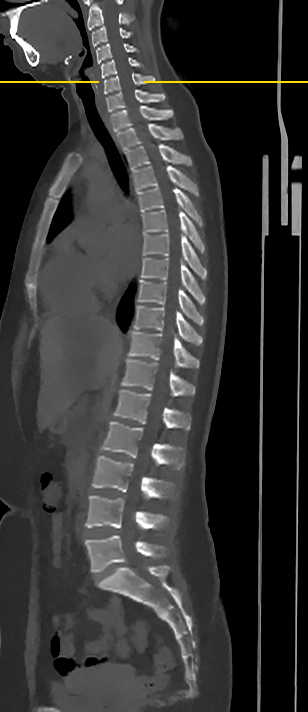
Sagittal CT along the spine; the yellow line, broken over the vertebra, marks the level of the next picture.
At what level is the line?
The slice is at C6.
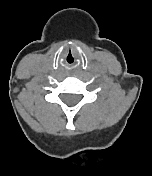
CT, axial slice, soft-tissue window.
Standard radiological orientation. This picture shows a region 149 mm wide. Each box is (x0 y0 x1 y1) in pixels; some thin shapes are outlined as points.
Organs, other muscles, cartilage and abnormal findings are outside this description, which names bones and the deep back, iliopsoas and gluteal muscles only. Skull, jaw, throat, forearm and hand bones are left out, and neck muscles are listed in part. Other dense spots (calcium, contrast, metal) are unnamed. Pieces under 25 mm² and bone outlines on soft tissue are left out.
Structures:
C6 vertebra: outline 49,77 58,83 69,77 83,83 94,78 94,82 85,88 91,92 100,87 100,91 92,93 97,99 81,106 72,116 72,128 61,107 44,99 55,94 55,83 47,88
Left deep back muscles (part): (77 107 99 127)
Right deep back muscles (part): (40 111 59 126)